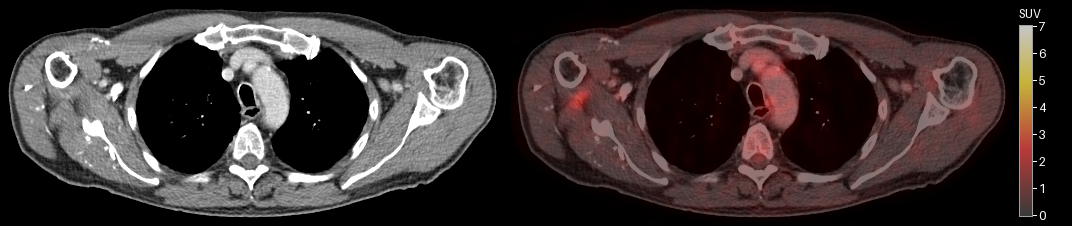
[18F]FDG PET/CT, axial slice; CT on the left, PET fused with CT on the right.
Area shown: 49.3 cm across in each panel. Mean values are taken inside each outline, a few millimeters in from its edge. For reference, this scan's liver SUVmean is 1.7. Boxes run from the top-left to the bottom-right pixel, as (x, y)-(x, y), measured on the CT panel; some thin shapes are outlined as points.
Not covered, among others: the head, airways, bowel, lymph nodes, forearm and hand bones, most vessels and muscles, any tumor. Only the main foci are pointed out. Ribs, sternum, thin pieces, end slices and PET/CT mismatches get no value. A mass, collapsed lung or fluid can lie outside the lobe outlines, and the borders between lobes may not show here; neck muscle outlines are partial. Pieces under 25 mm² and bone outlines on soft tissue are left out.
The slice passes through the chest.
The lower lobe of the left lung is at (272, 139)-(335, 170), mean SUV 0.3, well below the liver. Lower lobe of the right lung at (181, 158)-(217, 172). Upper lobe of the left lung (273, 51)-(366, 160): mean SUV 0.3, well below the liver. The upper lobe of the right lung is at (136, 42)-(238, 170), mean SUV 0.3, well below the liver. Aorta, (253, 70)-(288, 127), mean SUV 1.3, below the liver. The left paraspinal muscles are at (256, 175)-(289, 198), mean SUV 0.6. Right paraspinal muscles (210, 176)-(246, 198): mean SUV 0.6. Left humerus (424, 56)-(468, 109): mean SUV 0.3. Right humerus (45, 51)-(77, 88): mean SUV 0.4. Left scapula outline (419, 93) (440, 110) (437, 116) (414, 128) (399, 149) (376, 169) (343, 187) (352, 176) (372, 168) (397, 148) (408, 128): mean SUV 0.5. Right scapula, outline (84, 118) (99, 121) (105, 136) (128, 168) (144, 178) (156, 178) (158, 182) (148, 182) (128, 172) (116, 159) (112, 159) (101, 138) (87, 139) (82, 121), mean SUV 0.6. Sternum: (223, 25)-(284, 46). Vertebra, (233, 124)-(263, 158) and (230, 165)-(268, 187), mean SUV 1.3. The right ribs are at (139, 53)-(158, 77) and (129, 108)-(135, 129) and (144, 153)-(160, 170) and (190, 175)-(207, 180). Left ribs: (352, 62)-(366, 81) and (370, 101)-(377, 120) and (350, 134)-(366, 158) and (288, 173)-(327, 181).
A focus of increased uptake lies at the level of the chest, 17 cm right of the midline, at (66, 95)-(73, 103); SUV up to 2.9 here.